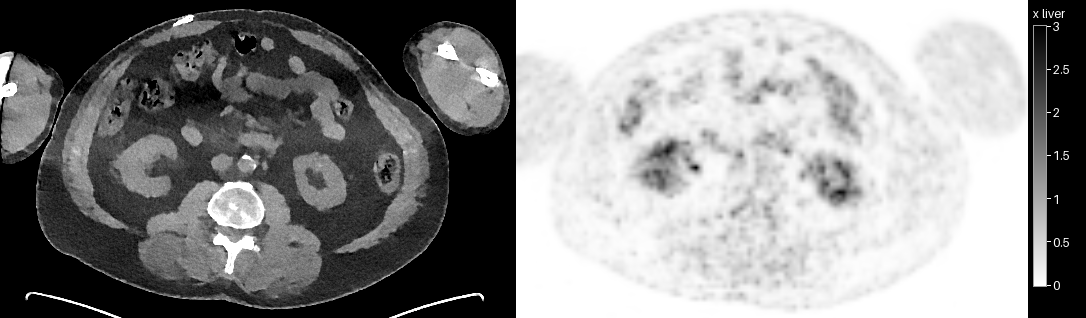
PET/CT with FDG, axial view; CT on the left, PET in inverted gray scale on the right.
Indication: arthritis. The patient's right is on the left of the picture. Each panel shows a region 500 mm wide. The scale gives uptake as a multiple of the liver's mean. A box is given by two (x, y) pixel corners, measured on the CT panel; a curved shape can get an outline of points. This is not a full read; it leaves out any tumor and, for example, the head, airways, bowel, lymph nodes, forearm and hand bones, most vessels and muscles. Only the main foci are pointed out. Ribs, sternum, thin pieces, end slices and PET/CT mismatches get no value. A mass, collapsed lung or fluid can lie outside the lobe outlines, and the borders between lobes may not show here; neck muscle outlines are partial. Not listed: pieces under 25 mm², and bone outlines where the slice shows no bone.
The slice passes through the abdomen.
Left kidney, (293, 153)-(346, 209), mean uptake 1.4 times the liver's. Right kidney, (115, 135)-(177, 197), mean uptake 1.4 times the liver's. Aorta (236, 156)-(255, 174): mean uptake 0.7 times the liver's. The inferior vena cava is at (210, 155)-(231, 170), mean uptake 0.7 times the liver's. The left deep back muscles are at (237, 242)-(316, 292), mean uptake 0.4 times the liver's. Right deep back muscles (144, 236)-(225, 278): mean uptake 0.4 times the liver's. The left psoas is at (261, 186)-(288, 232), mean uptake 0.2 times the liver's. Right psoas (180, 183)-(211, 229): mean uptake 0.2 times the liver's. The vertebra is at (207, 182)-(264, 227) and outline (218, 234) (232, 244) (242, 239) (251, 239) (254, 247) (242, 247) (235, 254) (229, 275) (224, 270) (229, 254) (221, 244) (213, 243), mean uptake 0.5 times the liver's.
On PET there is increased uptake at (315, 189)-(330, 197) and (327, 170)-(332, 177), in or next to the left kidney (brightest of these: peak uptake 2.9 times the liver's mean). On PET there is increased uptake at (138, 143)-(157, 156) and (175, 166)-(181, 169), in or next to the right kidney (highest among them: peak above 3 times the liver's mean, the top of the scale).